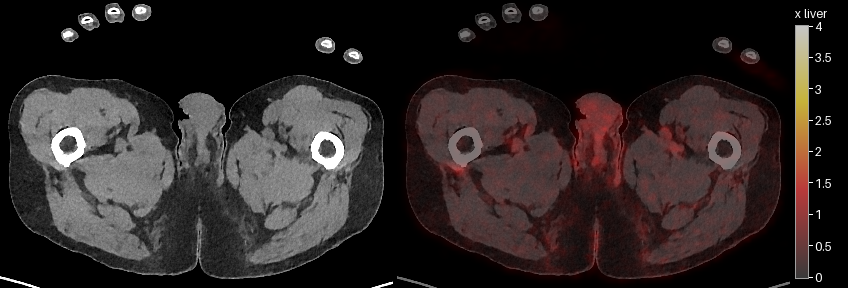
18F-FDG PET/CT, transverse slice; left: CT; right: fused PET/CT.
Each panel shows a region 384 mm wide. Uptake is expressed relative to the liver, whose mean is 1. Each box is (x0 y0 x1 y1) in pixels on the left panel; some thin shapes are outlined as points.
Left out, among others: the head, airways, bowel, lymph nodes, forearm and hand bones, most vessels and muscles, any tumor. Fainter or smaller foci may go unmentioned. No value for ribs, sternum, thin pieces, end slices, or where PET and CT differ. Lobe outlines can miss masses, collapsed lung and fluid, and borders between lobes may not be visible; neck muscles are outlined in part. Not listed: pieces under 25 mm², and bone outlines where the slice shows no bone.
Upper thighs.
[{"structure": "left gluteus maximus", "location": "(262 181 346 259)", "uptake": "mean uptake 0.2 times the liver's"}, {"structure": "right gluteus maximus", "location": "(51 186 141 255)", "uptake": "mean uptake 0.2 times the liver's"}, {"structure": "left femur", "location": "(311 129 343 168)", "uptake": "mean uptake 0.2 times the liver's"}, {"structure": "right femur", "location": "(51 126 85 165)", "uptake": "mean uptake 0.2 times the liver's"}]